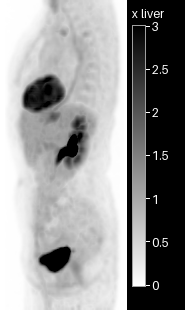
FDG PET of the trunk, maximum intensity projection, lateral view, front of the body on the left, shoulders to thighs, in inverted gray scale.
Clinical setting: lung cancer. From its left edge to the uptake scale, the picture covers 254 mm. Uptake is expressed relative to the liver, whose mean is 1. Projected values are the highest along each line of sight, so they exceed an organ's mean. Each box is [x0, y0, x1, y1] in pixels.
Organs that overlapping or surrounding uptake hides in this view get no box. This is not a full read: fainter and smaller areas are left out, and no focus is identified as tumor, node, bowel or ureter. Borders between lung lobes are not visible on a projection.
Visible uptake, head to foot:
Heart: [22, 69, 74, 113]; peak above 3 times the liver's mean, the top of the scale
Urinary bladder: [37, 244, 71, 273]; peak above 3 times the liver's mean, the top of the scale
Kidney region: [58, 112, 91, 170]; peak above 3 times the liver's mean, the top of the scale